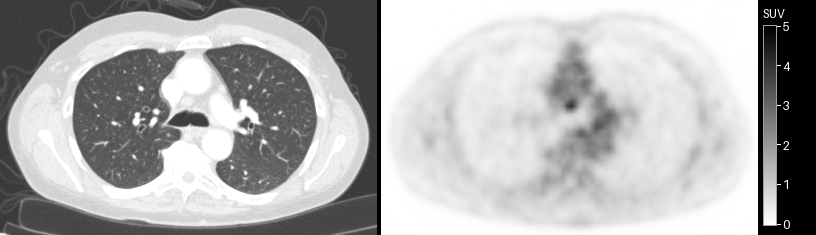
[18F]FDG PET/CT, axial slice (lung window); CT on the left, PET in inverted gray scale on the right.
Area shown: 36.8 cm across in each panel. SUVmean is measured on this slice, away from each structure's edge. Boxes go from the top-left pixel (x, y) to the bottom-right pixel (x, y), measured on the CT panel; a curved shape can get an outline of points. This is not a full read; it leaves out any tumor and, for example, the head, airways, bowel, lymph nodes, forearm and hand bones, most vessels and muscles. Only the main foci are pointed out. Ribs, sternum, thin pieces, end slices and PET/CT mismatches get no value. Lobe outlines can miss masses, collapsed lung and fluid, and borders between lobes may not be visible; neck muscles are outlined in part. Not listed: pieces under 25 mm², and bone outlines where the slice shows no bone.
Chest.
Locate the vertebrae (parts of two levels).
At (155, 142) to (220, 196) and (183, 191) to (190, 199).
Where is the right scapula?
Outline (41, 130) (47, 130) (50, 133) (57, 155) (68, 166) (80, 189) (52, 149) (39, 136) (38, 133).
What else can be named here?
Pulmonary artery: (211, 94) to (236, 127)
Left lower lobe: (215, 151) to (287, 195); SUVmean 0.7
Left upper lobe: (204, 45) to (316, 178); SUVmean 0.5
Right lower lobe: outline (160, 152) (163, 167) (156, 178) (136, 187) (121, 187) (142, 176) (154, 164) and (164, 134) to (179, 148)
Left scapula: (305, 135) to (344, 187)
Right upper lobe: (72, 48) to (183, 187); SUVmean 0.5
Left deep back muscles: (189, 192) to (225, 210); SUVmean 0.8
Right ribs: (115, 46) to (136, 54) and (72, 62) to (91, 79) and (64, 97) to (73, 116) and (69, 137) to (85, 168) and outline (165, 161) (172, 169) (171, 177) (148, 193) (115, 198) (104, 190) (106, 186) (133, 189) (146, 185) (165, 171)
Aorta: (177, 59) to (210, 93) and (201, 129) to (231, 159); SUVmean 2.3
Sternum: (178, 36) to (210, 48)
Right deep back muscles: (149, 189) to (180, 207); SUVmean 0.8
Left ribs: (243, 37) to (263, 47) and (291, 60) to (307, 74) and (315, 95) to (323, 116) and (300, 142) to (317, 175) and outline (208, 165) (219, 180) (235, 191) (249, 196) (274, 195) (262, 204) (229, 198) (204, 175)